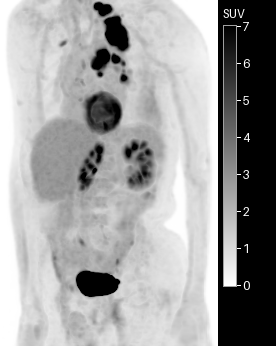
MIP of an FDG PET scan, left anterior oblique view, rotated 45°, from the shoulders to the upper thighs; darker means more uptake.
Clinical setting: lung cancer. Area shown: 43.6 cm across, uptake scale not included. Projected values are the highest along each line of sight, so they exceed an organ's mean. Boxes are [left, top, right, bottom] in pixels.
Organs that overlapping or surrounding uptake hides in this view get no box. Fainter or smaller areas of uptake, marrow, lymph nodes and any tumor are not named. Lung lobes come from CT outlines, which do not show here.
Heart [56, 85, 122, 138]: peak above SUV 7, the top of the scale. The liver is at [26, 117, 103, 210], projected value about SUV 2.7. Spleen [125, 121, 164, 162]: projected value about SUV 2.4. Left kidney [117, 137, 157, 200]: peak above SUV 7, the top of the scale. The right kidney is at [71, 138, 107, 198], peak above SUV 7, the top of the scale. The urinary bladder is at [69, 268, 121, 300], peak above SUV 7, the top of the scale.
Increased uptake in the left lung field, in or next to the left upper lobe covers [102, 14, 129, 52] (peak above SUV 7, the top of the scale). There is a focus of increased uptake in the chest, left of the midline (peak above SUV 7, the top of the scale), at [92, 0, 113, 17]. An area of increased uptake lies in the chest, near the midline, covering [89, 47, 110, 77]; peak above SUV 7, the top of the scale. Focal uptake in the left lung field, in or next to the left upper lobe, at [111, 52, 125, 68]: peak above SUV 7, the top of the scale. A focus of increased uptake lies over the pulmonary artery, at [119, 72, 129, 83]; peak above SUV 7, the top of the scale.